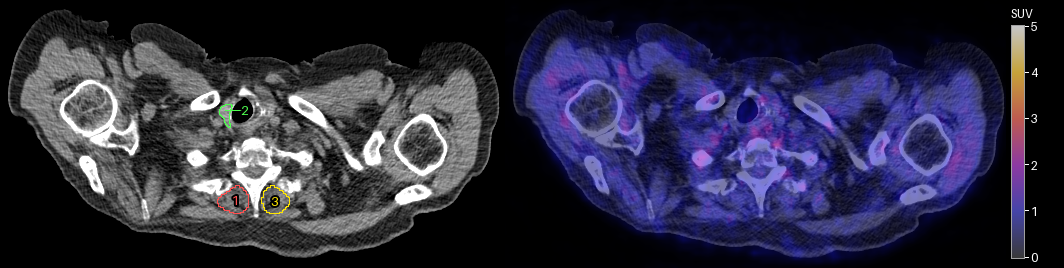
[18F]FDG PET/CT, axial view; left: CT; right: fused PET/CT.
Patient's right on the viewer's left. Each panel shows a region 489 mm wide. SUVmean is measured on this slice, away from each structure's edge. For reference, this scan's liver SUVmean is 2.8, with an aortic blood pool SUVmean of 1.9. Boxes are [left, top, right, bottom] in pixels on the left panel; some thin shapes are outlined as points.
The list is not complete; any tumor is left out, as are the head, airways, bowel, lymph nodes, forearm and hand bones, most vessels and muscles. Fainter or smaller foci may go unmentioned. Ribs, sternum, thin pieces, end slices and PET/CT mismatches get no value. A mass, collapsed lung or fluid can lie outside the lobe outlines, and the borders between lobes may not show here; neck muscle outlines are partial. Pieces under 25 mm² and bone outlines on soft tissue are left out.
Level of the thoracic inlet.
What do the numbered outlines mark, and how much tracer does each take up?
1: right paraspinal muscles, mean SUV 0.9
2: right lobe of the thyroid
3: left paraspinal muscles, mean SUV 0.8
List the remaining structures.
Left lobe of the thyroid: [265, 104, 274, 117]
Left clavicle: outline 290,96 298,97 315,107 328,126 326,128 320,125 293,107 289,102 and [345, 151, 364, 169]; mean SUV 0.8
Right clavicle: [190, 91, 219, 110]; mean SUV 1.4
Left humerus: [394, 114, 446, 175]; mean SUV 0.6
Right humerus: [60, 79, 116, 137]; mean SUV 0.6
Left scapula: [362, 133, 401, 173] and [395, 184, 430, 204]; mean SUV 0.9
Right scapula: [88, 123, 138, 154] and [79, 156, 103, 193]; mean SUV 0.7
Vertebrae (parts of three levels): [243, 139, 263, 144] and outline 252,145 262,145 268,150 272,166 280,167 277,175 260,190 256,216 253,215 255,208 249,191 232,176 232,173 242,173 250,179 259,179 269,169 262,164 237,166 238,151 and [278, 177, 292, 192] and [217, 179, 231, 193]; mean SUV 0.9
Right ribs: [187, 151, 207, 166] and [223, 152, 233, 159] and [193, 178, 220, 192]
Left ribs: [279, 152, 311, 166] and [290, 181, 300, 189]